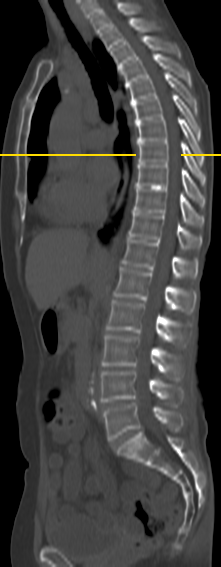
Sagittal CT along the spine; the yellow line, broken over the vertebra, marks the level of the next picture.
The line runs through the body of T8.
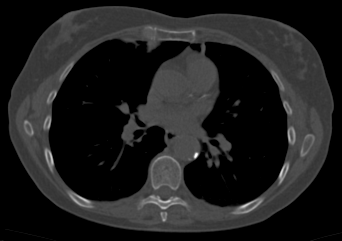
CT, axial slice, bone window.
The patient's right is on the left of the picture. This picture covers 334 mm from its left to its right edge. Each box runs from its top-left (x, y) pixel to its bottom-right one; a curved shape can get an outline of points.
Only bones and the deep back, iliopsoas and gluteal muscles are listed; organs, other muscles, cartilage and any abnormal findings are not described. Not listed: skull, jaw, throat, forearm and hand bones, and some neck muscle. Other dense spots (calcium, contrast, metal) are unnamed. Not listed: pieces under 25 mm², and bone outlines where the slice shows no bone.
Part of T7: (160, 212) to (167, 220). T8 vertebra at (151, 156) to (181, 189) and (136, 195) to (191, 209). Left 4th rib at (271, 71) to (284, 90). The left 5th rib is at (283, 102) to (292, 114). Left 6th rib at (288, 127) to (295, 144). Left 7th rib: (277, 162) to (288, 186). Left 8th rib: (231, 198) to (262, 214). Right 4th rib at (59, 64) to (71, 81). Right 5th rib at (46, 91) to (56, 103). Right 6th rib: (43, 116) to (50, 129). The right 7th rib is at (45, 148) to (53, 174). Right 8th rib: (68, 191) to (93, 207). Sternum: (153, 28) to (193, 40). Left scapula: (301, 134) to (314, 155). Right scapula at (24, 121) to (33, 135). Left deep back muscles at (169, 207) to (213, 221). The right deep back muscles are at (122, 205) to (159, 220).